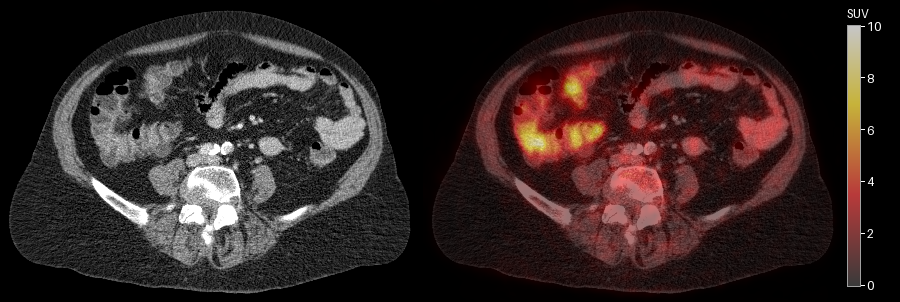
FDG PET/CT, transverse slice; CT on the left, PET fused with CT on the right.
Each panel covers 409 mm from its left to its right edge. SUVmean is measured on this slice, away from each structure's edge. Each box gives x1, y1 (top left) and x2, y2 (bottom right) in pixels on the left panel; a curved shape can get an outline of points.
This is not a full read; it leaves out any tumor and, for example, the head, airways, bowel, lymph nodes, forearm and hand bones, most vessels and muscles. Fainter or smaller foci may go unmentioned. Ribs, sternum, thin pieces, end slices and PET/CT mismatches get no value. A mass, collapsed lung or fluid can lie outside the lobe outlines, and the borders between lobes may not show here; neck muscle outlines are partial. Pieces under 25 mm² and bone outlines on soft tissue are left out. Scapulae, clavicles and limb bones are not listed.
Lower abdomen, at the iliac crests.
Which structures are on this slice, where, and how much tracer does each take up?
Outlined structures:
Left iliac artery: x1=221 y1=143 x2=232 y2=154
Right iliac artery: x1=199 y1=143 x2=218 y2=154
Left iliac vein: x1=204 y1=157 x2=218 y2=163
Right iliac vein: x1=186 y1=153 x2=202 y2=166
Left deep back muscles: x1=216 y1=221 x2=274 y2=265; SUVmean about 1.4
Right deep back muscles: x1=147 y1=217 x2=200 y2=260; SUVmean about 1.4
Left psoas: x1=252 y1=166 x2=272 y2=202; SUVmean about 1.5
Right psoas: x1=152 y1=160 x2=183 y2=196; SUVmean about 1.6
Left hip bone: x1=278 y1=204 x2=311 y2=222
Right hip bone: outline 92,177 119,197 145,209 148,220 139,225 102,199 92,185; SUVmean about 1.4
Vertebrae (parts of two levels): x1=189 y1=166 x2=238 y2=202 and x1=179 y1=204 x2=200 y2=222 and x1=219 y1=206 x2=237 y2=220 and x1=215 y1=210 x2=234 y2=228 and x1=186 y1=212 x2=202 y2=222 and x1=203 y1=226 x2=212 y2=243; SUVmean about 3.1
Further areas of uptake in the abdomen or pelvis: x1=94 y1=120 x2=136 y2=154, x1=142 y1=123 x2=180 y2=149 and x1=140 y1=76 x2=159 y2=106; brightest of these: peak SUV 9.1 in this picture.